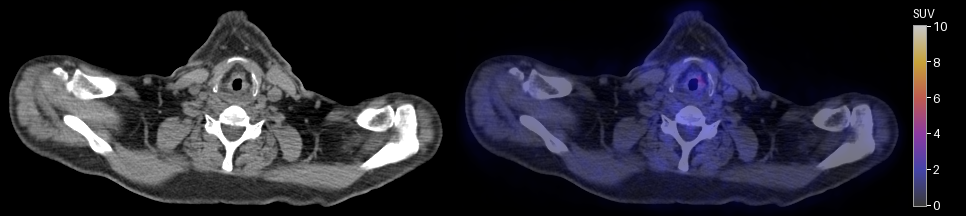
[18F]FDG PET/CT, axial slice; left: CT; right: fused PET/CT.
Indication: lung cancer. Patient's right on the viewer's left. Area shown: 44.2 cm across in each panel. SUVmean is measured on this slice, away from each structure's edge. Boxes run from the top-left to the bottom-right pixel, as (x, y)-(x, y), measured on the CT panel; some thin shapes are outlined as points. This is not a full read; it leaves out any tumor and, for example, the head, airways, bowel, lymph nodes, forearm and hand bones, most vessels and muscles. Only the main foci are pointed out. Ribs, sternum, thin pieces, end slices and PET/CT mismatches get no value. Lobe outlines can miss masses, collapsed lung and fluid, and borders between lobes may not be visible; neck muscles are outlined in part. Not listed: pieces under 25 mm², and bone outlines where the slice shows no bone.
Level of the middle cervical spine.
Structures:
- Left deep back muscles (part): (237, 142)-(267, 172); SUVmean 1.2
- Right deep back muscles (part): (190, 139)-(218, 165); SUVmean 0.9
- Left clavicle: (356, 107)-(394, 130); SUVmean 0.6
- Right clavicle: (70, 71)-(117, 98); SUVmean 0.7
- Left scapula: (362, 105)-(416, 169); SUVmean 0.7
- Right scapula: outline (68, 114) (78, 117) (110, 147) (111, 152) (95, 150) (83, 135) (63, 121) (63, 116) and (49, 68)-(70, 99); SUVmean 0.8
- Cervical vertebrae (parts of two levels): (224, 106)-(246, 116) and outline (222, 113) (233, 123) (243, 122) (245, 116) (249, 119) (248, 125) (263, 120) (258, 135) (244, 139) (233, 149) (230, 170) (222, 167) (227, 146) (205, 128) (205, 116) (219, 123) (228, 142) (235, 142) (243, 136) (247, 126) (220, 121)
There is a focus of increased uptake in the middle of the neck, left of the midline, in front of the spine (peak SUV 3.1 in this picture), at (242, 77)-(247, 82).